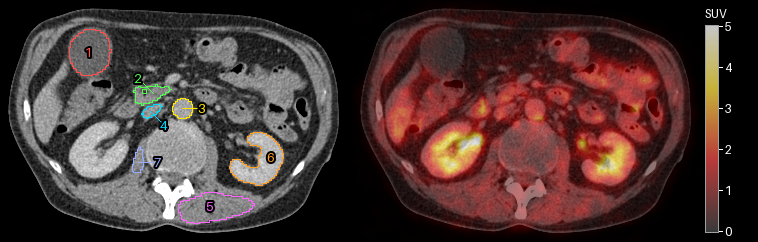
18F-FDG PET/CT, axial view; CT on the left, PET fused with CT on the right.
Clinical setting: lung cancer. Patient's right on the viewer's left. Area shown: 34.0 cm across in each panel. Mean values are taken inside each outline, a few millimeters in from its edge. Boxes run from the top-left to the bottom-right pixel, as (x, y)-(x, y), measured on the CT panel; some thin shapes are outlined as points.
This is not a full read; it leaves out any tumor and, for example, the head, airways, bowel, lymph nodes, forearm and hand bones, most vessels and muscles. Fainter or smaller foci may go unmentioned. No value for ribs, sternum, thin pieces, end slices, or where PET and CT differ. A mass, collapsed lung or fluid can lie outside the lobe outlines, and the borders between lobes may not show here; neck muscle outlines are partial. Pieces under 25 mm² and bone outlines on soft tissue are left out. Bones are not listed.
Abdomen.
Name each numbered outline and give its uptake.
1: gallbladder, SUVmean about 0.3
2: pancreas, SUVmean about 1.6
3: aorta, SUVmean about 1.7
4: inferior vena cava
5: left deep back muscles, SUVmean about 1.1
6: left kidney, SUVmean about 2.6
7: right psoas
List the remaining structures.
Right kidney: (69, 121)-(128, 177); SUVmean about 2.8
Liver: (33, 61)-(68, 142); SUVmean about 1.8
Right deep back muscles: (80, 186)-(162, 220); SUVmean about 1.0
Left psoas: (204, 143)-(216, 180)
On PET there is increased uptake at (248, 158)-(262, 169), in or next to the left kidney (peak SUV 4.7 in this picture). On PET there is increased uptake at (92, 159)-(103, 167) and (108, 136)-(128, 152), in or next to the right kidney (highest among them: peak over SUV 5, where the scale ends).